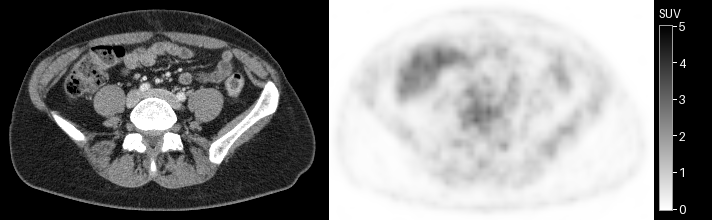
FDG PET/CT, axial slice; left: CT; right: PET, darker meaning more uptake.
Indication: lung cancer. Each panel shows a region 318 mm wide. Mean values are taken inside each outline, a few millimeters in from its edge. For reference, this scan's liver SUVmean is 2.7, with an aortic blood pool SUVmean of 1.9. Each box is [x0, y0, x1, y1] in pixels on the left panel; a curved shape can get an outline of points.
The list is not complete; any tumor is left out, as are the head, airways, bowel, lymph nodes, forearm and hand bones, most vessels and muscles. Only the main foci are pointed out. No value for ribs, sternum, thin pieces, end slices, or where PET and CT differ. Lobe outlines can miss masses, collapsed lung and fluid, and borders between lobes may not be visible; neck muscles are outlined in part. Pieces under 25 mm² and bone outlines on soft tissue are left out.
Lower abdomen, at the iliac crests.
Left iliac artery at [176, 91, 185, 101]. Right iliac artery at [140, 83, 150, 90]. Left iliac vein at [143, 89, 181, 108]. Right common iliac vein: [126, 89, 141, 105]. The left deep back muscles are at [160, 153, 210, 187], SUVmean 0.7. Right deep back muscles, [86, 143, 147, 185], SUVmean 0.7. Left gluteus medius at outline 263,119 267,120 267,124 261,132 241,147 234,148 240,137. The left psoas is at [188, 89, 221, 121], SUVmean 0.7. The left iliacus is at [220, 116, 241, 132]. Right psoas, [94, 86, 124, 119], SUVmean 0.7. Left ilium, outline 268,82 272,82 278,91 275,110 246,128 231,143 221,161 211,161 209,148 212,143 235,128 256,107, SUVmean 1.1. Right ilium: [54, 116, 84, 139]. Sacrum: [165, 133, 182, 148] and [123, 134, 141, 147]. Vertebra [131, 97, 176, 128] and [129, 139, 144, 152] and [163, 139, 175, 150]: SUVmean 2.2.